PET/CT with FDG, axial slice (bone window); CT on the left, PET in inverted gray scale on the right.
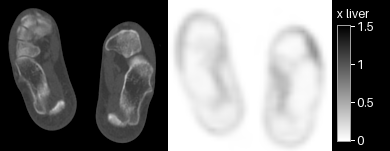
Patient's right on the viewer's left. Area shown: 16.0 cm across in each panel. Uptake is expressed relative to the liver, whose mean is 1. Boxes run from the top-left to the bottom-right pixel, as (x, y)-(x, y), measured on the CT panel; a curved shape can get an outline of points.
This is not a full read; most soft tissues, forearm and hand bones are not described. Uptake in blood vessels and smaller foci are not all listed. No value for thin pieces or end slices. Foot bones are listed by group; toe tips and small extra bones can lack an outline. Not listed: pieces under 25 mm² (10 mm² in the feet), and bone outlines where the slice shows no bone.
The slice passes through the ankles or feet.
Outlined structures:
- Left tarsal bones: (106, 28)-(152, 126); mean uptake 0.1 times the liver's
- Right tarsal bones: (15, 12)-(64, 115); mean uptake 0.1 times the liver's